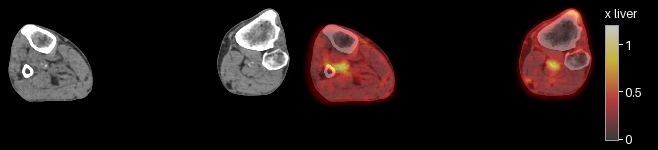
FDG PET/CT, axial slice; CT on the left, PET fused with CT on the right.
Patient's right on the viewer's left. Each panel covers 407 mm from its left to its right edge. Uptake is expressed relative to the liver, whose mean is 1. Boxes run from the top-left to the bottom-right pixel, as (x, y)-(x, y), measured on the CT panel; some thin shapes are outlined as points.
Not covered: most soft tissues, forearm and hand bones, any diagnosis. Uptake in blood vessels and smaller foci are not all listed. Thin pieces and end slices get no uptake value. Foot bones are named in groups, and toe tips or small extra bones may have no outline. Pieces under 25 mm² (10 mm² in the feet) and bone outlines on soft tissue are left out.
The slice passes through the lower legs.
Structures:
Left fibula: (262, 49)-(287, 69); about 0.1 x liver
Right fibula: (22, 64)-(33, 77)
Left tibia: (235, 10)-(279, 50); about 0.1 x liver
Right tibia: (21, 25)-(56, 53); about 0.2 x liver